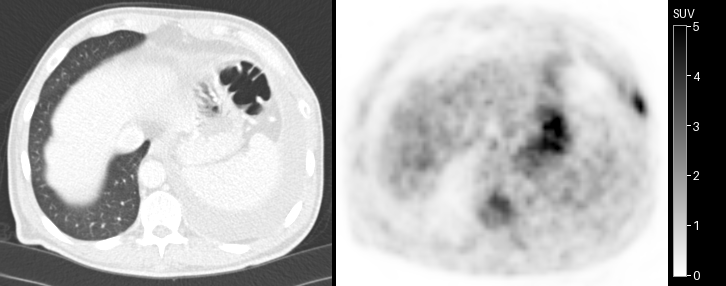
PET/CT with FDG, axial slice (lung window); CT on the left, PET in inverted gray scale on the right.
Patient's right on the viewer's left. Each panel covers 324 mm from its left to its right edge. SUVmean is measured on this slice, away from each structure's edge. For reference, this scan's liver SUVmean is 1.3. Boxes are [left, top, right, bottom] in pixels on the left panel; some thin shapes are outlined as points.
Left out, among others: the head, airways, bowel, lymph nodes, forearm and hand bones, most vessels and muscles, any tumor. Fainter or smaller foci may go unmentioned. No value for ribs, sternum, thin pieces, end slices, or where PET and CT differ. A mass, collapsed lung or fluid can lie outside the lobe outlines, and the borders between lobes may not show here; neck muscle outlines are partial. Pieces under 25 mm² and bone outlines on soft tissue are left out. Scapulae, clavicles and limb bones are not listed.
Lower chest and upper abdomen.
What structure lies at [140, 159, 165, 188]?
Aorta, mean SUV 1.3, similar to the liver.
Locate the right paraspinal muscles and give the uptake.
At [112, 247, 157, 266]; mean SUV 0.7.
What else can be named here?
Spleen: [183, 133, 279, 209]; mean SUV 1.5, above the liver
Middle lobe of the right lung: outline 117,30 143,33 145,41 87,72 70,88 40,97 44,81 74,45 92,36 108,35; mean SUV 0.2, well below the liver
Lower lobe of the right lung: outline 63,89 70,89 54,112 51,121 53,135 45,147 45,160 46,180 64,198 71,201 90,199 114,153 133,152 146,139 150,141 137,167 139,208 136,218 125,231 111,237 80,240 67,235 41,211 35,197 27,152 29,125 38,98; mean SUV 0.4, well below the liver
Stomach with its contents: [178, 81, 242, 164]; mean SUV 3.3; within 1 cm of its outline or inside it: peak above the display maximum of SUV 5
Vertebra: [136, 192, 186, 254]; mean SUV 2.7
Left paraspinal muscles: [166, 244, 219, 266]; mean SUV 0.7
Right ribs: [47, 52, 62, 71] and [24, 102, 34, 120] and [21, 153, 30, 178] and [43, 218, 71, 243] and [98, 236, 119, 248]
Liver: [95, 72, 140, 100] and [180, 122, 185, 126]
Left ribs: [300, 101, 308, 117] and [306, 152, 313, 175] and [285, 204, 300, 226] and [220, 244, 247, 252]
Right ventricle: [141, 64, 190, 100]
IVC: [115, 127, 143, 149]; mean SUV 1.4, similar to the liver
Focal uptake at the edge of a left rib, at [296, 92, 308, 111]: peak above the display maximum of SUV 5.